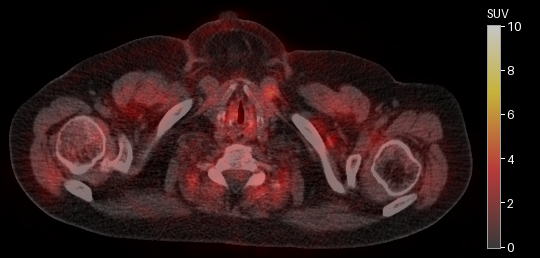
18F-FDG PET/CT, axial slice; PET fused with CT.
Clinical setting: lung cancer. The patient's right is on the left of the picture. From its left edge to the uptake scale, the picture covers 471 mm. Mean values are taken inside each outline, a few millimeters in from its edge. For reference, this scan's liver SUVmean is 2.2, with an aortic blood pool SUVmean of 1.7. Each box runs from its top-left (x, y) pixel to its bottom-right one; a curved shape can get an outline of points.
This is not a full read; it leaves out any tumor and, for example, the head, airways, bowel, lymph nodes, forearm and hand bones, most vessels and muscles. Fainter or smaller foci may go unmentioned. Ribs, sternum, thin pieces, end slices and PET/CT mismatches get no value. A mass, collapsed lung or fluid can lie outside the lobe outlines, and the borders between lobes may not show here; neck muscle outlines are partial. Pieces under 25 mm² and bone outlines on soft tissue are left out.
Level of the lower cervical spine.
Anatomy and uptake:
Left paraspinal muscles (part): (241, 188) to (276, 213); mean SUV 1.4 outside the focus
Right paraspinal muscles (part): (190, 180) to (225, 208); mean SUV 1.7
Left clavicle: outline (293, 114) (301, 116) (314, 128) (336, 177) (349, 193) (341, 193) (330, 185) (318, 153) (292, 119); mean SUV 0.9
Right clavicle: outline (186, 100) (191, 100) (190, 107) (152, 144) (144, 157) (165, 115); mean SUV 1.1
Left humerus: (371, 139) to (420, 197); mean SUV 0.9
Right humerus: (56, 116) to (105, 174); mean SUV 1.5
Left scapula: (344, 155) to (360, 191) and (383, 193) to (414, 216); mean SUV 0.8
Right scapula: (93, 138) to (132, 175) and (66, 179) to (91, 200); mean SUV 1.0
Vertebrae (parts of two levels): (228, 144) to (248, 150) and outline (227, 149) (230, 153) (248, 149) (258, 162) (273, 167) (267, 170) (259, 165) (254, 171) (225, 168) (219, 172) (225, 186) (211, 179) (209, 172) (197, 164) (215, 166) and (246, 172) to (263, 185); mean SUV 1.7
There is a focus of increased uptake in the lower neck, left of the midline, in front of the spine (SUV up to 4.4 here), at (265, 87) to (275, 99). Focal uptake in the lower neck, near the midline, in front of the spine, at (224, 107) to (238, 121): SUV up to 4.2 here. There is a focus of increased uptake in the lower neck, left of the midline, in front of the spine (SUV up to 3.8 here), at (246, 120) to (255, 132). There is a focus of increased uptake in the left arm or shoulder (SUV up to 3.7 here), at (327, 137) to (334, 145). There is a focus of increased uptake in the left paraspinal muscles (SUV up to 3.3 here), at (257, 188) to (266, 194).